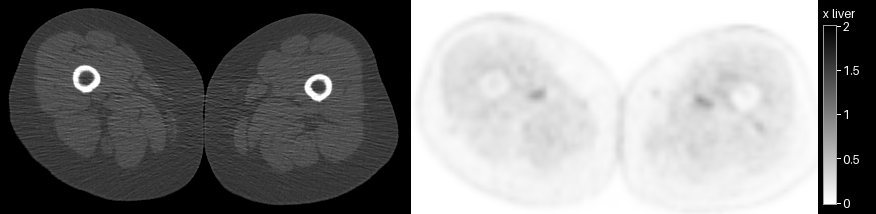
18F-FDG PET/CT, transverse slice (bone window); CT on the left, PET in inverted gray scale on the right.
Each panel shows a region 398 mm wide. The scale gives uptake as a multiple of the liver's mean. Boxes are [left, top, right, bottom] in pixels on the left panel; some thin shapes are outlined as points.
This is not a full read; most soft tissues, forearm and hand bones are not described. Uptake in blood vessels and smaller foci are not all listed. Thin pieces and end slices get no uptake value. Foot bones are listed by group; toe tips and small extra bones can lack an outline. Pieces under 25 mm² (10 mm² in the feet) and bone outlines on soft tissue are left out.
Thighs.
Outlined structures:
- Left femur: [304, 73, 332, 102]; mean uptake 0.3 times the liver's
- Right femur: [72, 64, 100, 93]; mean uptake 0.2 times the liver's